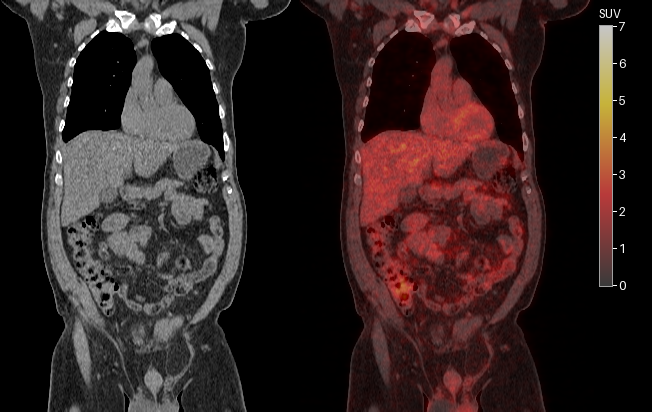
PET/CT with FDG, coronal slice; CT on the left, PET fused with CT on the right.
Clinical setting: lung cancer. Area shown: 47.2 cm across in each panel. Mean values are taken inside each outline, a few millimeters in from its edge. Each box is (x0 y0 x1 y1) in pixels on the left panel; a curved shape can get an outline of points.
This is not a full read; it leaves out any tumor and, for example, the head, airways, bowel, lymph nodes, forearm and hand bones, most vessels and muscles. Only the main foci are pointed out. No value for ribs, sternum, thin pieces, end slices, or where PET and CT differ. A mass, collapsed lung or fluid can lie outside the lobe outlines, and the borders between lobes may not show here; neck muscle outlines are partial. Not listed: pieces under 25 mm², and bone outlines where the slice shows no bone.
The plane lies in the front part of the trunk.
Outlined structures:
Gallbladder: (99 191 116 203); SUVmean 1.0, below the liver
Liver: (61 131 178 226); SUVmean 2.1
Left lower lobe: (209 142 223 158)
Right lower lobe: (100 125 118 130) and (63 135 73 139)
Right middle lobe: (63 90 126 136); SUVmean 0.3, well below the liver
Left upper lobe: (151 36 222 141); SUVmean 0.3, well below the liver
Right upper lobe: (72 32 135 93); SUVmean 0.4, well below the liver
Pancreas: (144 178 180 198); SUVmean 1.6, below the liver
Stomach: (172 140 209 179) and (135 187 147 196); SUVmean 1.0, below the liver
Myocardium: (154 101 196 139); SUVmean 2.5, above the liver
Right atrium: (119 88 142 134); SUVmean 1.7, below the liver
Left ventricle: (165 109 191 136); SUVmean 2.0, similar to the liver
Right ventricle: (138 110 162 139); SUVmean 1.9, similar to the liver
Aorta: (131 56 152 108); SUVmean 1.6, below the liver
Junction of the right ventricular outflow tract and the main pulmonary artery: (154 79 173 106); SUVmean 1.7, below the liver
Left clavicle: (151 15 159 27)
Right clavicle: (115 11 134 27); SUVmean 1.4
Sternum: (146 22 149 27)
Right ribs: (106 21 118 31) and (91 32 97 38) and (79 43 84 50) and (69 58 75 66) and (68 77 71 87) and (63 97 68 106) and (59 120 64 132) and (56 150 61 162) and (55 174 59 181)
Left ribs: (167 22 175 33) and (181 32 187 38) and (193 43 201 51) and (205 60 211 68) and (213 84 217 93) and (219 107 223 119) and (223 133 228 149)